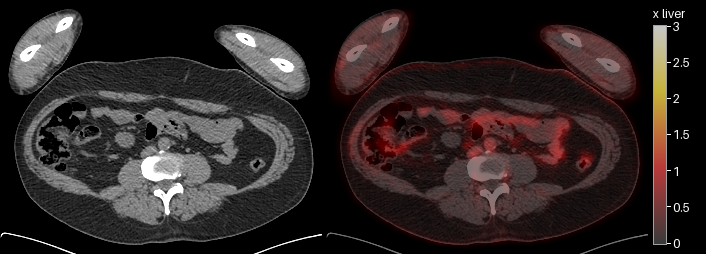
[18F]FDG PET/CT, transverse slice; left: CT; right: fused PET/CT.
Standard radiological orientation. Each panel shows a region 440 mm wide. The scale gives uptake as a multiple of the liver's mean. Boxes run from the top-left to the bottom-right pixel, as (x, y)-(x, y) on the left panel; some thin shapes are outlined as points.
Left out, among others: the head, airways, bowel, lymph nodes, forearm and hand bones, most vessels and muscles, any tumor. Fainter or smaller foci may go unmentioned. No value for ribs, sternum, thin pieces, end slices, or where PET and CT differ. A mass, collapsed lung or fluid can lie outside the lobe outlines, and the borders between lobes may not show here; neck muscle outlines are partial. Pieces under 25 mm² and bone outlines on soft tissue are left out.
The slice passes through the abdomen.
[{"structure": "aorta", "location": "(157, 137)-(169, 149)", "uptake": "mean uptake 0.7 times the liver's"}, {"structure": "inferior vena cava", "location": "(142, 145)-(155, 156)", "uptake": "mean uptake 0.7 times the liver's"}, {"structure": "left deep back muscles", "location": "(172, 189)-(217, 218)", "uptake": "mean uptake 0.2 times the liver's"}, {"structure": "right deep back muscles", "location": "(115, 196)-(162, 222)", "uptake": "mean uptake 0.1 times the liver's"}, {"structure": "left psoas", "location": "(184, 155)-(208, 180)", "uptake": "mean uptake 0.1 times the liver's"}, {"structure": "right psoas", "location": "(119, 161)-(143, 188)", "uptake": "mean uptake 0.1 times the liver's"}, {"structure": "vertebrae (parts of two levels)", "location": "outline (155, 156) (158, 157) (158, 160) (152, 169) (156, 173) (178, 175) (173, 178) (164, 177) (157, 180) (148, 178) (144, 167) and (178, 184)-(182, 191) and outline (175, 186) (178, 187) (179, 190) (170, 197) (167, 205) (169, 212) (167, 213) (163, 200) (155, 194) (155, 191) (161, 190) (166, 193)", "uptake": "mean uptake 0.2 times the liver's"}]